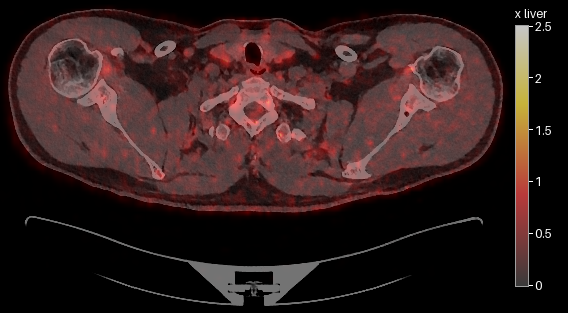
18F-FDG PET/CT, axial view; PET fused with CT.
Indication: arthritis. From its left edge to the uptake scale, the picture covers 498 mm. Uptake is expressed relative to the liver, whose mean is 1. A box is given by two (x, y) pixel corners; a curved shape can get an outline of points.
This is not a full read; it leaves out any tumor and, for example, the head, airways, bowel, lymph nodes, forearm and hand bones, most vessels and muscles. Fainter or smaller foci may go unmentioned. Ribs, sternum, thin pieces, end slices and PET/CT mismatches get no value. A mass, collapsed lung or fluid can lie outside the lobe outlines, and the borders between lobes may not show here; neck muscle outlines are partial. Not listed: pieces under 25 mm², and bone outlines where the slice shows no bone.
The slice passes through the thoracic inlet.
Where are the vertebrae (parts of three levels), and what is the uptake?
At (242, 77)-(267, 87) and (230, 89)-(273, 133) and (254, 113)-(278, 133) and (216, 123)-(230, 141) and (274, 123)-(290, 142); mean uptake 0.5 times the liver's.
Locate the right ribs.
At (199, 87)-(237, 111) and (209, 127)-(214, 136).
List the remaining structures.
Left ribs: (273, 88)-(315, 109) and (289, 128)-(307, 139)
Left humerus: (414, 46)-(462, 101); mean uptake 0.2 times the liver's
Right thyroid lobe: (228, 36)-(252, 59); mean uptake 0.5 times the liver's
Left deep back muscles: (258, 129)-(288, 167); mean uptake 0.3 times the liver's
Right clavicle: (156, 39)-(176, 55)
Right humerus: (48, 39)-(101, 98); mean uptake 0.1 times the liver's
Right deep back muscles: (218, 127)-(248, 167); mean uptake 0.3 times the liver's
Left scapula: outline (411, 83) (416, 83) (425, 96) (436, 102) (434, 107) (416, 112) (388, 139) (368, 163) (364, 178) (345, 176) (351, 163) (361, 162) (391, 133) (399, 118) (400, 103); mean uptake 0.4 times the liver's
Right scapula: outline (99, 77) (117, 94) (115, 112) (121, 127) (133, 144) (160, 168) (161, 178) (154, 178) (150, 166) (128, 144) (122, 132) (105, 121) (97, 105) (87, 107) (76, 101) (96, 84); mean uptake 0.4 times the liver's
Left clavicle: (334, 43)-(356, 61)
Left thyroid lobe: (253, 36)-(276, 61); mean uptake 0.5 times the liver's